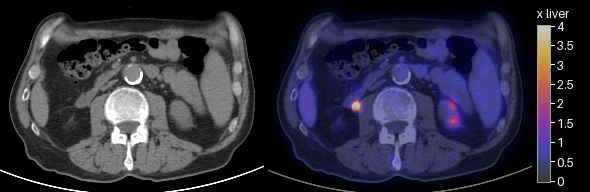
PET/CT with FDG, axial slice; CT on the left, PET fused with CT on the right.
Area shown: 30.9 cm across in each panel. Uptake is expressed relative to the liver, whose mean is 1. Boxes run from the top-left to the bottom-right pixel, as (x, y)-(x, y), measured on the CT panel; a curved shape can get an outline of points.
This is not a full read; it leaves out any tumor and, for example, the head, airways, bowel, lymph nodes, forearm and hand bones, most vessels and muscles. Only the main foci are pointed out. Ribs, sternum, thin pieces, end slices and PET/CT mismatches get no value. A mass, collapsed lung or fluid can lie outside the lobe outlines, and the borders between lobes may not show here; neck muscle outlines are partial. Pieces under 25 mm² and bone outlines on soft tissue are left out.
The slice passes through the abdomen.
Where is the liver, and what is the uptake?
At (31, 74)-(48, 126); here 0.9 times the whole liver's mean.
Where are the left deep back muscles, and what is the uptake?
At (136, 138)-(189, 171); mean uptake 0.3 times the liver's.
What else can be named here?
Right deep back muscles: (72, 144)-(123, 172); mean uptake 0.3 times the liver's
Left kidney: (170, 100)-(190, 127)
Spleen: (201, 50)-(232, 126); mean uptake 0.7 times the liver's
Vertebrae (parts of two levels): (105, 88)-(147, 142) and (111, 127)-(118, 143) and outline (135, 133) (137, 133) (142, 140) (129, 147) (132, 164) (131, 167) (128, 168) (124, 163) (127, 156) (128, 145) (131, 142) (131, 136) and (115, 134)-(125, 143)
Right psoas: (90, 97)-(103, 134); mean uptake 0.3 times the liver's
Left psoas: (147, 94)-(166, 129); mean uptake 0.3 times the liver's
Right ribs: (22, 89)-(28, 100) and (31, 124)-(37, 134)
Inferior vena cava: (104, 81)-(113, 87)
Aorta: (123, 64)-(143, 82); mean uptake 0.7 times the liver's
Increased uptake in or close to the left kidney lies at (182, 118)-(187, 123); peak uptake 2.6 times the liver's mean.
Further areas of uptake in the abdomen or pelvis: (83, 100)-(93, 111); peak above 4 times the liver's mean, the top of the scale.